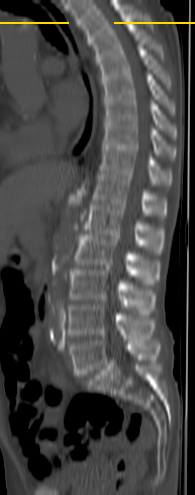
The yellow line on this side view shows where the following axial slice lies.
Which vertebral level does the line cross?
The line crosses the T5 vertebral body.
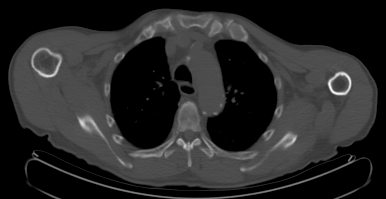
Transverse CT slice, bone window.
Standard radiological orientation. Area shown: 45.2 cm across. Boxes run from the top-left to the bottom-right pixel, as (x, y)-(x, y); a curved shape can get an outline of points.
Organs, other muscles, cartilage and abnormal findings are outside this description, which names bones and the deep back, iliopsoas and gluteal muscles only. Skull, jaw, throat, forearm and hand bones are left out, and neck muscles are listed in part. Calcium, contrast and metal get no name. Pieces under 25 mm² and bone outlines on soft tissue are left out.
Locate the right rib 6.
Outline (174, 130) (177, 133) (174, 141) (161, 155) (146, 157) (129, 155) (131, 152) (160, 147) (171, 138).
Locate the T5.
At (177, 107)-(200, 131) and (188, 155)-(190, 166) and (184, 148)-(191, 151).
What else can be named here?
Right paraspinal muscles: (164, 148)-(185, 168)
Left scapula: outline (288, 131) (296, 134) (291, 145) (275, 149) (265, 160) (251, 169) (244, 172) (241, 169) (258, 161)
Left rib 2: (258, 53)-(267, 62)
Left rib 3: (275, 78)-(280, 89)
Left humerus: (328, 71)-(351, 95)
Left paraspinal muscles: (193, 150)-(213, 169)
Left rib 1: (241, 32)-(247, 41)
Left clavicle: (209, 20)-(223, 35)
Left rib 6: outline (201, 132) (220, 151) (229, 153) (256, 151) (258, 154) (253, 158) (241, 159) (225, 156) (220, 152) (215, 153) (203, 142) (200, 136)
Right rib 1: (135, 27)-(153, 43)
Right humerus: (30, 47)-(62, 78)
Right rib 2: (114, 52)-(123, 62)
Right clavicle: (160, 15)-(174, 30)
Left rib 5: (262, 130)-(273, 140)
Right scapula: outline (86, 113) (92, 117) (111, 147) (131, 166) (122, 164) (102, 138) (82, 127) (78, 116)
Right rib 3: (105, 84)-(109, 96)
Sternum: (172, 14)-(213, 27)
Right rib 4: (106, 115)-(114, 126)
Right rib 5: (113, 134)-(123, 144)
Left rib 4: (275, 106)-(281, 117)
Part of T4: (183, 102)-(194, 107)
Part of T6: (177, 139)-(200, 147) and (200, 147)-(212, 156) and (164, 150)-(173, 157)